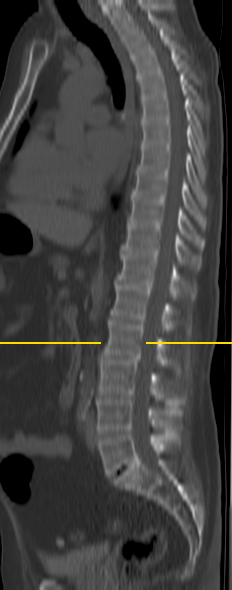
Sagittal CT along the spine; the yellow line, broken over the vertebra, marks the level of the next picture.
Level: L2.
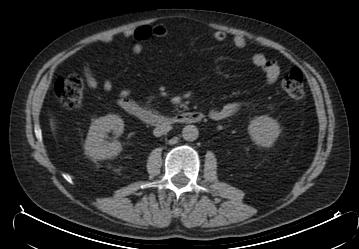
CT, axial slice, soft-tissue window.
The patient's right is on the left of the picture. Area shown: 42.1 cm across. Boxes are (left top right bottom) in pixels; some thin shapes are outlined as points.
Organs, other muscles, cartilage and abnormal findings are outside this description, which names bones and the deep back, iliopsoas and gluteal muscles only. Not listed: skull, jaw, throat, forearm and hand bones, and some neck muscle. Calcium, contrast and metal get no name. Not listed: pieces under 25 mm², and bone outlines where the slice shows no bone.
[{"structure": "L2 vertebra", "location": "(141 146 204 197)"}, {"structure": "right 12th rib", "location": "(63 175 71 183)"}, {"structure": "left deep back muscles", "location": "(181 194 249 226)"}, {"structure": "right deep back muscles", "location": "(103 192 172 224)"}, {"structure": "left psoas", "location": "(203 153 215 181)"}, {"structure": "right psoas", "location": "(148 150 160 175)"}]